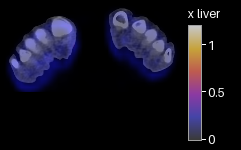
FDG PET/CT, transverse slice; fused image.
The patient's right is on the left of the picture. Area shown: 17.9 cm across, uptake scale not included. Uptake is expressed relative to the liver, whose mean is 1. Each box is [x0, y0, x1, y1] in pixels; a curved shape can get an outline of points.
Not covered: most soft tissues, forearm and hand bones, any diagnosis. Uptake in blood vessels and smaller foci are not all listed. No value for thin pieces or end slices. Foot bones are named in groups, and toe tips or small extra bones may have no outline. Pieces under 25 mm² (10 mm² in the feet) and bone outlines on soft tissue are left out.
Ankle or foot level.
On this slice:
Left metatarsal and toe bones: outline 139,20 143,20 146,31 154,30 155,39 162,42 161,51 156,51 147,42 145,36 138,33 134,28 134,23 and [113, 11, 127, 27] and [164, 49, 170, 60]
Right metatarsal and toe bones: outline 38,29 45,32 47,41 45,43 37,41 36,50 30,53 27,60 23,60 20,51 28,49 27,40 35,40 and [52, 18, 71, 38] and [12, 60, 18, 67]; about 0.2 x liver